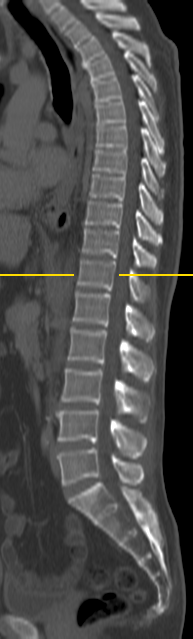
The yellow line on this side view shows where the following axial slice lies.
The line crosses the T12 vertebral body.
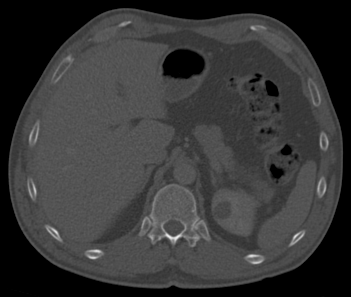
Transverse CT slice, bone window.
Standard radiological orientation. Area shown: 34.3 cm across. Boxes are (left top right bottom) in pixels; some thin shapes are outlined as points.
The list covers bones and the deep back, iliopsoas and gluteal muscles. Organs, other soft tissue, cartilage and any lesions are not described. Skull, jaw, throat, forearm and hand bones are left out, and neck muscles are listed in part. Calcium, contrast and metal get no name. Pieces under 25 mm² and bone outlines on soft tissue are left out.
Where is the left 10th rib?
At (290 229 304 245).
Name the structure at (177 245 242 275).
Left deep back muscles.
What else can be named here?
Left 7th rib: (308 79 319 105)
Left 12th rib: (196 220 210 239)
Left 9th rib: (317 175 325 196)
Left 11th rib: (245 254 264 264)
Right 10th rib: (45 225 61 241)
Right 12th rib: (139 217 151 235)
Right 11th rib: (85 249 102 258)
T12 vertebra: (148 183 199 245)
Right 9th rib: (28 177 35 199)
Left 8th rib: (320 131 327 148)
Right 8th rib: (29 120 39 144)
Right deep back muscles: (106 240 167 270)
Right 7th rib: (52 57 70 81)